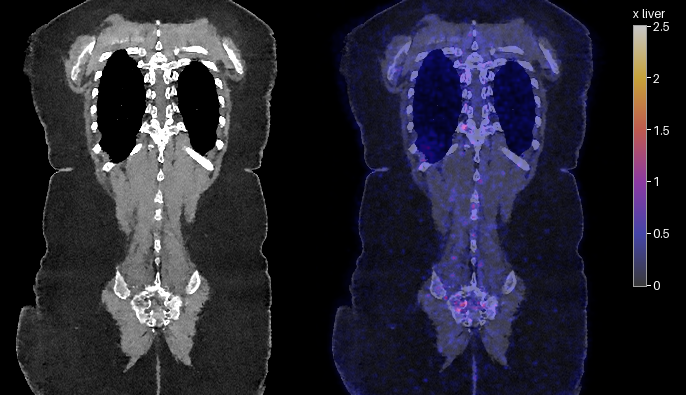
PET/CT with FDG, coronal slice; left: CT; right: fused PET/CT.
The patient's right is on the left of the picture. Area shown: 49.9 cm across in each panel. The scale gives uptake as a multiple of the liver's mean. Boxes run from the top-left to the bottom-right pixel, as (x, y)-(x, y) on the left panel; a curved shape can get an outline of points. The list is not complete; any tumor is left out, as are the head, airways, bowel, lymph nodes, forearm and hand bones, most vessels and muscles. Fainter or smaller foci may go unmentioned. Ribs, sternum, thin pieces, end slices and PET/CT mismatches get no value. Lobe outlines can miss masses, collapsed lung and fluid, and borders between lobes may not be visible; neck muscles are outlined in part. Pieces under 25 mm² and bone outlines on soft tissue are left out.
The plane lies in the back part of the trunk.
[{"structure": "lower lobe of the left lung", "location": "(178, 61)-(218, 148)", "uptake": "about 0.3 x liver"}, {"structure": "lower lobe of the right lung", "location": "(97, 57)-(144, 160)", "uptake": "about 0.3 x liver"}, {"structure": "upper lobe of the right lung", "location": "(107, 50)-(127, 63)"}, {"structure": "left paraspinal muscles", "location": "(161, 136)-(204, 290) and (160, 27)-(180, 59)", "uptake": "about 0.2 x liver"}, {"structure": "right paraspinal muscles", "location": "(113, 150)-(156, 291) and (136, 27)-(156, 54)", "uptake": "about 0.2 x liver"}, {"structure": "left gluteus maximus", "location": "(169, 291)-(205, 360)", "uptake": "about 0.2 x liver"}, {"structure": "right gluteus maximus", "location": "(104, 280)-(147, 356)", "uptake": "about 0.2 x liver"}, {"structure": "left iliac bone", "location": "(186, 270)-(199, 293)", "uptake": "about 0.3 x liver"}, {"structure": "right iliac bone", "location": "(113, 270)-(127, 298)", "uptake": "about 0.5 x liver"}, {"structure": "sacrum and coccyx", "location": "(131, 272)-(181, 325)", "uptake": "about 0.5 x liver"}, {"structure": "left scapula", "location": "outline (226, 47) (229, 47) (233, 51) (235, 58) (242, 66) (242, 71) (238, 71) (236, 69) (236, 66) (230, 58) (229, 51) (226, 49)"}, {"structure": "right scapula", "location": "outline (91, 41) (92, 49) (90, 51) (86, 50) (80, 57) (78, 62) (78, 71) (76, 72) (74, 79) (71, 76) (73, 66) (77, 63) (77, 59) (79, 58) (81, 51)"}, {"structure": "vertebrae (parts of 14 levels)", "location": "(156, 20)-(159, 23) and (157, 29)-(159, 35) and (155, 40)-(160, 48) and (138, 47)-(145, 54) and (174, 47)-(178, 53) and (149, 51)-(165, 61) and (160, 60)-(177, 73) and (143, 62)-(157, 73) and (149, 71)-(154, 83) and (164, 72)-(171, 83) and (166, 87)-(169, 96) and (152, 90)-(154, 98) and (166, 104)-(172, 121) and (151, 105)-(156, 116) and (145, 119)-(178, 144) and (147, 144)-(151, 148) and (158, 146)-(163, 160) and (157, 169)-(163, 179) and (154, 190)-(162, 201) and (154, 209)-(160, 219) and (154, 239)-(160, 249)", "uptake": "about 0.5 x liver"}, {"structure": "right ribs", "location": "(127, 47)-(137, 54) and (99, 52)-(111, 60) and (138, 60)-(143, 66) and (94, 71)-(100, 80) and (144, 74)-(148, 81) and (92, 89)-(97, 98) and (146, 90)-(150, 98) and (146, 104)-(150, 113) and (91, 106)-(95, 115) and (91, 122)-(96, 131) and (140, 122)-(147, 131) and (93, 144)-(99, 153) and (130, 144)-(140, 154) and (103, 162)-(114, 170)"}, {"structure": "left ribs", "location": "(186, 46)-(206, 53) and (177, 59)-(189, 65) and (202, 61)-(217, 71) and (171, 71)-(177, 80) and (214, 79)-(221, 88) and (171, 87)-(175, 95) and (218, 96)-(223, 106) and (172, 104)-(178, 111) and (219, 116)-(224, 126) and (177, 122)-(185, 130) and (216, 140)-(222, 149) and outline (186, 147) (189, 147) (191, 150) (210, 162) (212, 169) (205, 168) (199, 161) (194, 159) (186, 150)"}]